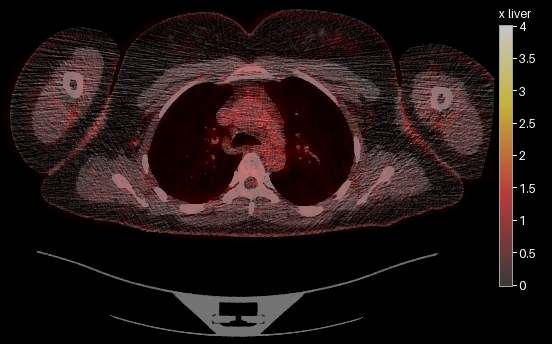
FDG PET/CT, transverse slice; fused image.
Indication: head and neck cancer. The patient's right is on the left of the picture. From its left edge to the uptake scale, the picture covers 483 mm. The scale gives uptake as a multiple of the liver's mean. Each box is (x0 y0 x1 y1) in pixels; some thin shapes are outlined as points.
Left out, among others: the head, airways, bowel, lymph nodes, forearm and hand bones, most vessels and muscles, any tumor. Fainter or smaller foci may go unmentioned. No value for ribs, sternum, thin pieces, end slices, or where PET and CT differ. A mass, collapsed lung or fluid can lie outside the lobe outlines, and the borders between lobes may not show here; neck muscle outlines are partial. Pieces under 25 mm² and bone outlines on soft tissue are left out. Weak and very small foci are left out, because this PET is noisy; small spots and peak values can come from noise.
The slice passes through the chest.
| Structure | Location | Uptake |
|---|---|---|
| lower lobe of the left lung | (269 171 331 205) | about 0.2 x liver |
| lower lobe of the right lung | (204 191 220 200) | - |
| upper lobe of the left lung | (264 80 351 191) | about 0.3 x liver |
| upper lobe of the right lung | (148 86 239 202) | about 0.2 x liver |
| aorta | (237 103 266 128) and (263 149 285 171) | about 0.8 x liver |
| pulmonary artery | (273 133 283 144) | - |
| left paraspinal muscles | (256 199 284 218) | about 0.3 x liver |
| right paraspinal muscles | (217 198 247 217) | about 0.3 x liver |
| left humerus | (430 87 452 109) | about 0.3 x liver |
| right humerus | (62 72 82 97) | about 0.3 x liver |
| left scapula | (357 166 393 203) | - |
| right scapula | (112 174 147 206) | - |
| sternum | (227 66 271 80) | - |
| vertebrae (parts of two levels) | (244 153 258 160) and (223 161 278 203) and (250 202 253 211) | - |
| right ribs | (159 85 190 117) and (143 156 148 172) and (230 174 236 186) and (156 188 166 201) and (181 204 206 213) | - |
| left ribs | (307 78 336 102) and (354 138 359 162) and (264 174 273 191) and (336 181 349 198) and (295 206 320 215) | - |